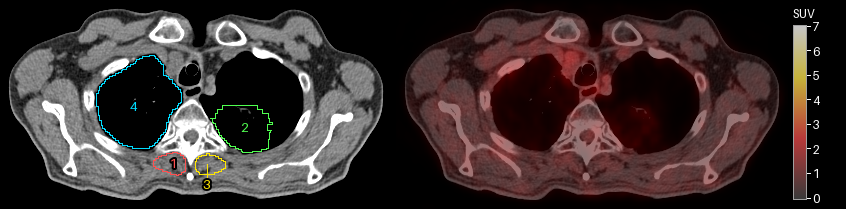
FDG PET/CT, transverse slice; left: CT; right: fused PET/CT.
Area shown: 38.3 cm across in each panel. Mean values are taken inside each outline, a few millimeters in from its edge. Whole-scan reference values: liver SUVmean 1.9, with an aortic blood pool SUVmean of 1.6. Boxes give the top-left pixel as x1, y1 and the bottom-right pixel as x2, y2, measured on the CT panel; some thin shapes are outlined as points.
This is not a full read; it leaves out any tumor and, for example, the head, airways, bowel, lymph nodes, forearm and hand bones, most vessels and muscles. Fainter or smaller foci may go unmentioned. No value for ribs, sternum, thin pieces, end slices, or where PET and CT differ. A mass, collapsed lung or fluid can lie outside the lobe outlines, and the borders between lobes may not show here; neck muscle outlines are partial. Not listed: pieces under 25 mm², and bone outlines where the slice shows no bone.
Chest.
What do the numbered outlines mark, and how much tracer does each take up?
1: right paraspinal muscles, mean SUV 0.9
2: upper lobe of the left lung, mean SUV 0.8, below the liver
3: left paraspinal muscles, mean SUV 0.9
4: upper lobe of the right lung, mean SUV 0.5, well below the liver
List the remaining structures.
Right lobe of the thyroid: x1=182 y1=46 x2=195 y2=51
Left clavicle: x1=216 y1=23 x2=247 y2=45; mean SUV 0.5
Right clavicle: x1=149 y1=19 x2=183 y2=42; mean SUV 0.6
Left scapula: outline 347,112 351,113 351,119 334,127 328,143 313,161 321,175 315,182 308,182 309,169 299,164 278,170 273,167 259,176 272,163 299,162 312,155 324,142 331,117 335,113
Right scapula: outline 44,101 62,106 66,129 78,145 87,143 101,149 121,167 123,173 89,147 81,148 73,155 76,174 66,173 63,169 69,160 69,145 61,133 57,117 44,109; mean SUV 0.8
Vertebrae (parts of two levels): x1=173 y1=99 x2=208 y2=128 and x1=158 y1=129 x2=221 y2=163; mean SUV 0.8
Right ribs: x1=102 y1=58 x2=134 y2=77 and x1=84 y1=92 x2=94 y2=109 and x1=157 y1=122 x2=174 y2=143 and x1=95 y1=133 x2=118 y2=152
Left ribs: x1=253 y1=49 x2=282 y2=63 and x1=298 y1=73 x2=309 y2=91 and x1=295 y1=112 x2=309 y2=135 and x1=206 y1=123 x2=225 y2=147